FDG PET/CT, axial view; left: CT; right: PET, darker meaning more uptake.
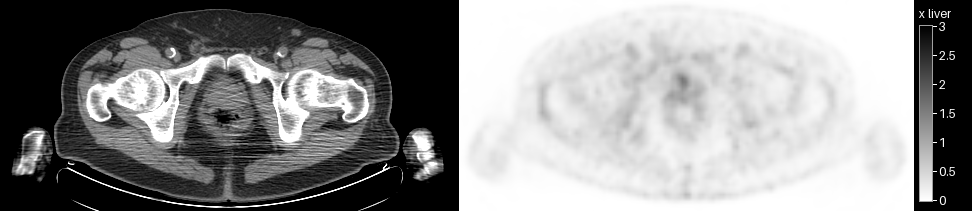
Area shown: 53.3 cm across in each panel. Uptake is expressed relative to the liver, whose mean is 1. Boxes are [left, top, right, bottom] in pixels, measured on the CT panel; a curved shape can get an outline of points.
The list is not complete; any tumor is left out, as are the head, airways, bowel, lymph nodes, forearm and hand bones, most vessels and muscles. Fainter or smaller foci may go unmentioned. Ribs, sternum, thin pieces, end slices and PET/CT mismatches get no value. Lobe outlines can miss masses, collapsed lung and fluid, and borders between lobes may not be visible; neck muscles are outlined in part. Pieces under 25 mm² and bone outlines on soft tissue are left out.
Pelvis.
Anatomy and uptake:
- Urinary bladder: [214, 75, 231, 84]
- Left femoral artery: [277, 47, 287, 57]
- Right femoral artery: [166, 48, 174, 57]
- Left femoral vein: [273, 54, 277, 60]
- Right femoral vein: [173, 53, 180, 61]
- Left gluteus maximus: outline 352,128 359,131 359,137 352,146 342,151 308,166 256,182 247,179 248,167 259,160 295,149 321,135; mean uptake 0.3 times the liver's
- Right gluteus maximus: outline 90,124 132,131 153,148 207,169 211,177 207,181 198,181 149,166 98,142 89,129; mean uptake 0.4 times the liver's
- Left iliopsoas: [292, 47, 330, 71]; mean uptake 0.3 times the liver's
- Right iliopsoas: [129, 45, 162, 64]; mean uptake 0.4 times the liver's
- Left acetabulum, superior pubic ramus and ischium: outline 236,55 247,56 283,77 281,96 285,100 292,99 308,112 301,126 299,139 292,144 280,137 271,82 267,78 251,82 239,64 228,65 228,59; mean uptake 0.5 times the liver's
- Right acetabulum, superior pubic ramus and ischium: outline 210,56 218,56 223,64 210,64 200,80 194,83 185,82 179,88 171,138 167,142 156,140 150,128 138,115 157,108 168,100 170,88 161,71 180,69 202,57; mean uptake 0.7 times the liver's
- Left femur: [288, 69, 368, 121]; mean uptake 0.2 times the liver's
- Right femur: [86, 69, 164, 121]; mean uptake 0.3 times the liver's